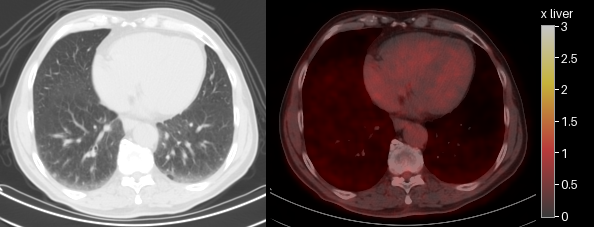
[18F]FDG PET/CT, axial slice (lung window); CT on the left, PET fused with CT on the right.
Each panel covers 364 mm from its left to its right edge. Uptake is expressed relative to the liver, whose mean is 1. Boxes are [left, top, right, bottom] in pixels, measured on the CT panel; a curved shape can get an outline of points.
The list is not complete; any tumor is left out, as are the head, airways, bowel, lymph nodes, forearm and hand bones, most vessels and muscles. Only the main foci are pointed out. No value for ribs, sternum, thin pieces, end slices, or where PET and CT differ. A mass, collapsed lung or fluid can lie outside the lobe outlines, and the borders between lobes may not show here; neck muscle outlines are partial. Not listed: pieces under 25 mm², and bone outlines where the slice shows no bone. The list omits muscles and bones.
Thoracic level.
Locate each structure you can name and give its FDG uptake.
Anatomy and uptake:
- Left lower lobe: [154, 104, 233, 181]; mean uptake 0.3 times the liver's
- Right lower lobe: [34, 95, 124, 190]; mean uptake 0.4 times the liver's
- Right middle lobe: [33, 29, 110, 123]; mean uptake 0.3 times the liver's
- Left upper lobe: [188, 44, 232, 109]; mean uptake 0.2 times the liver's
- Myocardium: outline 180,39 190,40 200,48 204,58 204,71 200,85 190,102 178,111 162,113 157,109 177,102 193,84 199,65 196,51 187,44 172,49 148,79 143,92 140,87 140,78 161,49; mean uptake 0.5 times the liver's
- Left atrium: [135, 94, 156, 113]
- Right atrium: [93, 59, 136, 108]; mean uptake 0.6 times the liver's
- Left ventricle: [144, 45, 198, 108]; mean uptake 0.5 times the liver's
- Right ventricle: [110, 32, 178, 80]; mean uptake 0.5 times the liver's
- Aorta: [133, 123, 157, 145]; mean uptake 0.5 times the liver's
- Inferior vena cava: [115, 100, 129, 110]